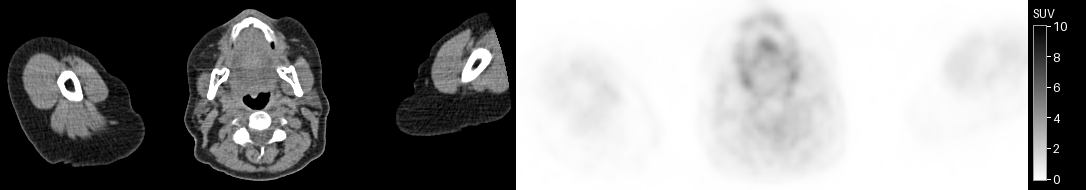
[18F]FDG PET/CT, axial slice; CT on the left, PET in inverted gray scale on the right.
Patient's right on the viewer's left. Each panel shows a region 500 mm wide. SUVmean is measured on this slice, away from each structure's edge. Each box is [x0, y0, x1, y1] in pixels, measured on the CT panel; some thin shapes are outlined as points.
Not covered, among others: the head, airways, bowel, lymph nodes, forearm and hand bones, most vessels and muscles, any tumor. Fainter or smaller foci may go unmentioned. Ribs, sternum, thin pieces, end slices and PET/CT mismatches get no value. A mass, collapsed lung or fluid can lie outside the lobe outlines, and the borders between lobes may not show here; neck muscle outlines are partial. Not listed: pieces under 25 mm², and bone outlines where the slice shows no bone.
Level of the upper cervical spine.
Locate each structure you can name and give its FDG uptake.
| Structure | Location | Uptake |
|---|---|---|
| left humerus | [461, 48, 491, 81] | SUVmean 0.7 |
| right humerus | [57, 71, 82, 101] | SUVmean 0.7 |
| cervical vertebrae (parts of two levels) | [249, 111, 270, 128] and [234, 128, 247, 142] and [269, 129, 285, 142] and [243, 137, 248, 141] | - |
Focal uptake at the level of the upper neck, over 4 cm in front of the spine, near the midline, at [242, 39, 263, 58]: peak SUV 4.5 in this picture. Focal uptake at the level of the upper neck, right of the midline, in front of the spine, at [225, 70, 236, 87]: peak SUV 4.3 in this picture. A focus of increased uptake lies at the level of the upper neck, left of the midline, in front of the spine, at [273, 69, 281, 81]; peak SUV 4.0 in this picture.